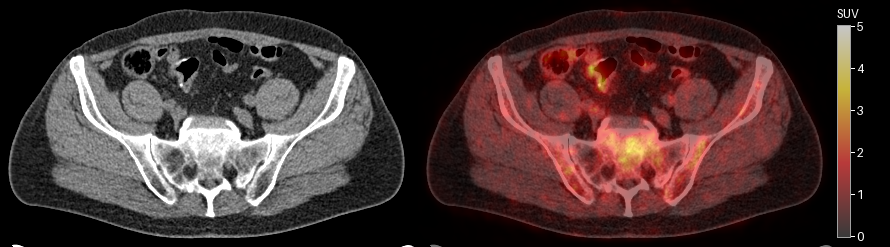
FDG PET/CT, transverse slice; CT on the left, PET fused with CT on the right.
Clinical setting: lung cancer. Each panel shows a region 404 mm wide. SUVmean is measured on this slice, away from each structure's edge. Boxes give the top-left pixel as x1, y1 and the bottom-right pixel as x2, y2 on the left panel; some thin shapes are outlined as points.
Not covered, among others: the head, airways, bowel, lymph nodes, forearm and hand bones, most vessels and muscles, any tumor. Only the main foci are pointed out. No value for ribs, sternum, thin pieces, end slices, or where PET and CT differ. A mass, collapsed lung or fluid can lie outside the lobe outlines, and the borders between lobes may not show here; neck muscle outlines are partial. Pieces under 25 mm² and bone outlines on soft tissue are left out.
Pelvis.
Structures:
- Left iliac artery: x1=243 y1=95 x2=255 y2=105
- Right iliac artery: x1=162 y1=100 x2=175 y2=108
- Left iliac vein: x1=236 y1=109 x2=252 y2=125
- Right iliac vein: x1=170 y1=108 x2=182 y2=121
- Left deep back muscles: x1=217 y1=192 x2=242 y2=213; SUVmean 1.0
- Right deep back muscles: x1=177 y1=192 x2=204 y2=214; SUVmean 1.1
- Left gluteus maximus: x1=262 y1=168 x2=346 y2=211; SUVmean 0.7
- Right gluteus maximus: x1=53 y1=163 x2=161 y2=214; SUVmean 0.7
- Left gluteus medius: x1=282 y1=92 x2=369 y2=174; SUVmean 0.9
- Right gluteus medius: x1=46 y1=92 x2=136 y2=174; SUVmean 0.8
- Right gluteus minimus: outline 66,77 72,78 79,105 98,130 91,130 77,121 65,93; SUVmean 0.9
- Left iliopsoas: x1=254 y1=68 x2=336 y2=131; SUVmean 0.9
- Right iliopsoas: x1=90 y1=74 x2=161 y2=133; SUVmean 0.8
- Left ilium: outline 339,57 350,58 353,63 343,107 329,122 293,143 279,166 269,193 258,204 251,204 247,201 247,191 270,154 271,135 295,134 324,110 336,85; SUVmean 1.6
- Right ilium: outline 76,55 81,55 84,62 84,74 98,110 120,131 130,135 150,135 150,156 169,189 170,202 163,201 148,187 126,146 86,116 79,86 70,67 70,60; SUVmean 1.5
- Sacrum: x1=151 y1=122 x2=270 y2=210; SUVmean 1.9